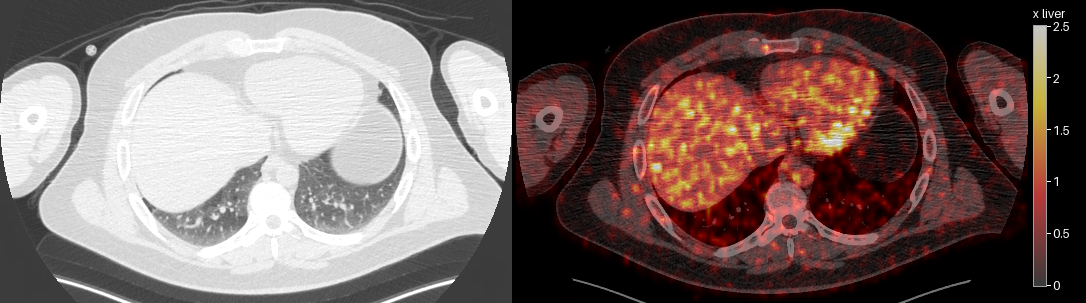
FDG PET/CT, transverse slice (lung window); CT on the left, PET fused with CT on the right.
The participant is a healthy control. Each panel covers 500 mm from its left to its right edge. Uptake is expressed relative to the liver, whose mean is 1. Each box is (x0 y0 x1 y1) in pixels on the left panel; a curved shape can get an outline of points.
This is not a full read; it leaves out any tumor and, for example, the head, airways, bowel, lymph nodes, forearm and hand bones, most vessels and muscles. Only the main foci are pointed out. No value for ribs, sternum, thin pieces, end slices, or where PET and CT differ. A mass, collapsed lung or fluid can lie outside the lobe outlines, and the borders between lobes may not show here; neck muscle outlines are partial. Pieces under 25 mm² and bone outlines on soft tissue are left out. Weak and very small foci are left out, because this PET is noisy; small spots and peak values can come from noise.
Level of the lung bases and upper abdomen.
[{"structure": "liver", "location": "(132 76 240 208)", "uptake": "mean uptake on this slice 1.1 times the whole liver's mean"}, {"structure": "lower lobe of the left lung", "location": "(295 126 406 234)", "uptake": "about 0.4 x liver"}, {"structure": "lower lobe of the right lung", "location": "outline 261,157 266,158 260,166 260,178 248,194 246,221 235,233 217,244 198,245 178,238 152,215 140,193 159,208 169,211 189,208 215,191 233,169", "uptake": "about 0.4 x liver"}, {"structure": "middle lobe of the right lung", "location": "(152 70 186 87)"}, {"structure": "upper lobe of the left lung", "location": "(375 83 401 127)"}, {"structure": "heart muscle", "location": "(283 69 364 151)", "uptake": "about 1.2 x liver"}, {"structure": "right atrium", "location": "(257 118 262 123)"}, {"structure": "left ventricle", "location": "(300 78 354 134)", "uptake": "about 1.1 x liver"}, {"structure": "right ventricle", "location": "(246 57 334 114)", "uptake": "about 0.9 x liver"}, {"structure": "aorta", "location": "(276 165 298 187)", "uptake": "about 0.9 x liver"}, {"structure": "IVC", "location": "(236 133 271 161)", "uptake": "about 0.8 x liver"}, {"structure": "left paraspinal muscles", "location": "(280 237 320 259)", "uptake": "about 0.3 x liver"}, {"structure": "right paraspinal muscles", "location": "(229 238 270 263)", "uptake": "about 0.3 x liver"}, {"structure": "left humerus", "location": "(473 89 497 115)", "uptake": "about 0.2 x liver"}, {"structure": "right humerus", "location": "(19 105 46 132)", "uptake": "about 0.2 x liver"}, {"structure": "sternum", "location": "(245 38 282 53)"}, {"structure": "vertebrae (parts of two levels)", "location": "(243 186 293 245) and (272 238 277 256)"}, {"structure": "right ribs", "location": "(123 84 142 123) and (117 140 130 177) and outline 132,194 142,201 153,218 157,233 163,239 140,219 132,207 129,197 and outline 251,212 256,217 256,224 244,235 239,245 214,256 198,254 235,235 246,224"}, {"structure": "left ribs", "location": "(389 83 408 117) and (408 129 419 159) and (394 174 411 211) and outline 291,211 317,231 330,235 360,234 360,237 356,242 333,244 314,239 290,220"}]